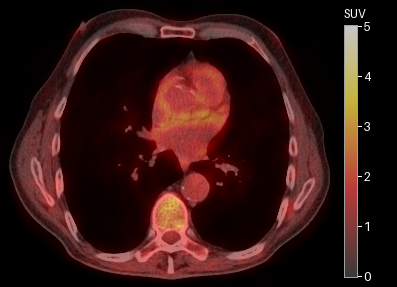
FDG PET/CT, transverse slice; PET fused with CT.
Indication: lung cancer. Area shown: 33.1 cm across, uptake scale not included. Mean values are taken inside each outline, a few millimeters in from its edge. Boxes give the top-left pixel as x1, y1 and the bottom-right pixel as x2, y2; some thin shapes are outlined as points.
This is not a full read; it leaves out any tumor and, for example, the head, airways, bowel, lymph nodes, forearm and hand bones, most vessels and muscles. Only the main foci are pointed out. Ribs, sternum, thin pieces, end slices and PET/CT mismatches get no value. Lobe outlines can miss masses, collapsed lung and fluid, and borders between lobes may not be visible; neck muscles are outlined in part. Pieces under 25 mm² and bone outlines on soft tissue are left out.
The slice passes through the chest.
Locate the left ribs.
At x1=248 y1=39 x2=269 y2=62 and x1=283 y1=95 x2=293 y2=122 and x1=290 y1=138 x2=296 y2=155 and x1=287 y1=166 x2=293 y2=189 and x1=277 y1=199 x2=287 y2=226 and x1=188 y1=229 x2=192 y2=236 and x1=226 y1=244 x2=262 y2=259.
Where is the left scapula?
At x1=294 y1=179 x2=314 y2=208.
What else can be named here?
Vertebrae (parts of two levels): x1=137 y1=193 x2=207 y2=260 and x1=168 y1=256 x2=172 y2=271; SUVmean about 2.4
Right lower lobe: x1=63 y1=143 x2=181 y2=252; SUVmean about 0.3
Left deep back muscles: x1=176 y1=253 x2=213 y2=268; SUVmean about 0.9
Left atrium: x1=159 y1=121 x2=213 y2=158; SUVmean about 1.6
Right upper lobe: x1=77 y1=35 x2=190 y2=80; SUVmean about 0.2
Sternum: x1=160 y1=26 x2=194 y2=37
Junction of the right ventricular outflow tract and the main pulmonary artery: x1=193 y1=64 x2=224 y2=105; SUVmean about 1.8
Left lower lobe: x1=193 y1=146 x2=287 y2=249; SUVmean about 0.3
Right deep back muscles: x1=140 y1=253 x2=165 y2=269; SUVmean about 1.2
Right scapula: outline 33,158 39,163 43,186 52,198 52,204 48,203 33,176 30,166
Left upper lobe: x1=193 y1=38 x2=287 y2=151; SUVmean about 0.3
Right middle lobe: x1=60 y1=67 x2=156 y2=162; SUVmean about 0.3
Right atrium: x1=153 y1=76 x2=167 y2=112
Aorta: x1=182 y1=172 x2=209 y2=202 and x1=166 y1=86 x2=195 y2=112; SUVmean about 1.6
Right ribs: x1=74 y1=41 x2=96 y2=74 and x1=56 y1=98 x2=65 y2=118 and x1=53 y1=135 x2=59 y2=155 and x1=56 y1=169 x2=62 y2=197 and x1=65 y1=212 x2=78 y2=240 and x1=149 y1=230 x2=153 y2=238 and x1=97 y1=250 x2=140 y2=261